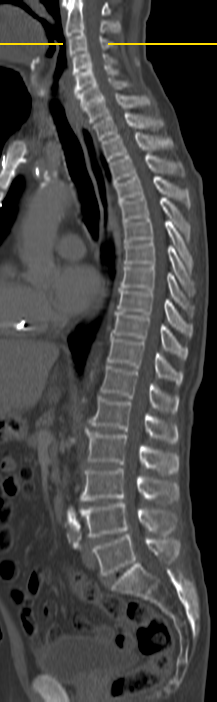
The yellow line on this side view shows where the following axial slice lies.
The line runs through the body of C3.
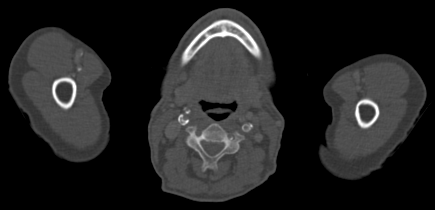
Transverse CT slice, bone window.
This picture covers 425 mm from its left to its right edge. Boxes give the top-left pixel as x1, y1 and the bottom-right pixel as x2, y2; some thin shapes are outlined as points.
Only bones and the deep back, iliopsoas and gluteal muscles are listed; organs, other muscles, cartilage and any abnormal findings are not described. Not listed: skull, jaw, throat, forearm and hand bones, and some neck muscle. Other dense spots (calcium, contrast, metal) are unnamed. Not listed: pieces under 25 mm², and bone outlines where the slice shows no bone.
[{"structure": "C3 vertebra", "location": "x1=187 y1=124 x2=244 y2=170"}, {"structure": "left humerus", "location": "x1=355 y1=98 x2=379 y2=129"}, {"structure": "right humerus", "location": "x1=52 y1=77 x2=76 y2=110"}]